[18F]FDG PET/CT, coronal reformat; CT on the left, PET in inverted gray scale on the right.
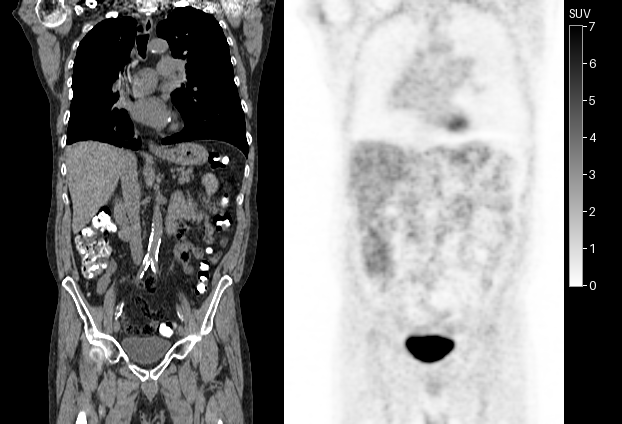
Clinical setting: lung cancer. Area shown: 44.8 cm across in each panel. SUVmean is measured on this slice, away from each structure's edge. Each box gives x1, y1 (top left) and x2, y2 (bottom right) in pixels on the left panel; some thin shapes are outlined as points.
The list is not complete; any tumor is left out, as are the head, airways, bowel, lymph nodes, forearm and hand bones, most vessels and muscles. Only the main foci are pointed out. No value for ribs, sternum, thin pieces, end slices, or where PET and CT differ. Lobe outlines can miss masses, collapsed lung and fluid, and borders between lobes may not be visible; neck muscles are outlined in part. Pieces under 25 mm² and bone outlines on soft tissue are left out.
The plane lies in the middle of the trunk.
[{"structure": "urinary bladder", "location": "x1=122 y1=336 x2=170 y2=363", "uptake": "peak above SUV 7, the top of the scale"}, {"structure": "liver", "location": "x1=65 y1=141 x2=123 y2=234", "uptake": "SUVmean 2.4"}, {"structure": "left lower lobe", "location": "x1=162 y1=98 x2=247 y2=155", "uptake": "SUVmean 0.3, well below the liver"}, {"structure": "right lower lobe", "location": "x1=66 y1=113 x2=140 y2=147", "uptake": "SUVmean 0.4, well below the liver"}, {"structure": "right middle lobe", "location": "x1=67 y1=98 x2=124 y2=136", "uptake": "SUVmean 0.3, well below the liver"}, {"structure": "left upper lobe", "location": "x1=157 y1=8 x2=237 y2=115", "uptake": "SUVmean 0.4, well below the liver"}, {"structure": "right upper lobe", "location": "x1=72 y1=17 x2=135 y2=100", "uptake": "SUVmean 0.4, well below the liver"}, {"structure": "pancreas", "location": "x1=175 y1=167 x2=191 y2=183", "uptake": "SUVmean 1.9, below the liver"}, {"structure": "stomach", "location": "x1=155 y1=143 x2=208 y2=164", "uptake": "SUVmean 2.3, similar to the liver"}, {"structure": "myocardium", "location": "x1=166 y1=118 x2=182 y2=132", "uptake": "peak SUV 4.7 in this picture"}, {"structure": "left atrium", "location": "x1=132 y1=96 x2=170 y2=128", "uptake": "SUVmean 1.6, below the liver"}, {"structure": "aorta", "location": "x1=147 y1=204 x2=162 y2=256 and x1=147 y1=39 x2=168 y2=52", "uptake": "SUVmean 1.7, below the liver"}, {"structure": "left common iliac artery", "location": "x1=151 y1=257 x2=157 y2=269"}, {"structure": "left iliac artery", "location": "x1=176 y1=306 x2=182 y2=322"}, {"structure": "right common iliac artery", "location": "x1=136 y1=257 x2=150 y2=277"}, {"structure": "right iliac artery", "location": "x1=114 y1=304 x2=121 y2=320"}, {"structure": "left external iliac or femoral vein", "location": "x1=178 y1=325 x2=184 y2=335"}, {"structure": "right external iliac vein", "location": "x1=113 y1=321 x2=119 y2=333"}, {"structure": "inferior vena cava", "location": "x1=120 y1=150 x2=141 y2=260", "uptake": "SUVmean 1.7, below the liver"}, {"structure": "portal and splenic vein", "location": "x1=171 y1=174 x2=175 y2=179"}, {"structure": "pulmonary artery", "location": "x1=132 y1=58 x2=175 y2=95", "uptake": "SUVmean 1.5, below the liver"}, {"structure": "left gluteus medius", "location": "x1=225 y1=304 x2=231 y2=327"}, {"structure": "right gluteus medius", "location": "x1=59 y1=302 x2=68 y2=346", "uptake": "SUVmean 0.7"}, {"structure": "left gluteus minimus", "location": "x1=216 y1=296 x2=228 y2=333", "uptake": "SUVmean 0.8"}, {"structure": "right gluteus minimus", "location": "x1=67 y1=295 x2=79 y2=340", "uptake": "SUVmean 0.8"}, {"structure": "left iliopsoas", "location": "x1=182 y1=287 x2=214 y2=333 and x1=200 y1=349 x2=215 y2=382 and x1=197 y1=341 x2=201 y2=346", "uptake": "SUVmean 1.0"}, {"structure": "right iliopsoas", "location": "x1=82 y1=293 x2=112 y2=333 and x1=82 y1=364 x2=96 y2=389", "uptake": "SUVmean 1.0"}, {"structure": "left acetabulum and pubic bone", "location": "outline 188,336 195,336 196,339 187,354 182,357 171,357 164,369 156,377 156,380 153,380 150,376 150,371 162,361 176,341", "uptake": "SUVmean 1.1"}, {"structure": "left ilium", "location": "outline 223,276 228,276 231,282 223,289 218,298 209,331 201,333 204,317 215,295 219,280", "uptake": "SUVmean 1.3"}, {"structure": "right hip bone", "location": "outline 67,276 74,283 74,288 88,311 95,329 101,334 111,336 117,341 121,350 132,364 147,371 148,376 145,380 141,380 137,374 134,374 124,359 119,359 112,363 95,344 89,342 84,329 84,321 78,312 75,300 62,284 62,281", "uptake": "SUVmean 1.1"}, {"structure": "right clavicle", "location": "x1=86 y1=0 x2=95 y2=7"}, {"structure": "left femur", "location": "x1=218 y1=420 x2=222 y2=423"}, {"structure": "right femur", "location": "x1=89 y1=347 x2=102 y2=359 and x1=76 y1=411 x2=86 y2=423"}, {"structure": "right humerus", "location": "x1=35 y1=0 x2=66 y2=27", "uptake": "SUVmean 0.5"}, {"structure": "left scapula", "location": "x1=234 y1=0 x2=238 y2=3"}, {"structure": "right scapula", "location": "x1=75 y1=6 x2=82 y2=14"}, {"structure": "vertebra", "location": "x1=136 y1=0 x2=157 y2=10", "uptake": "SUVmean 1.2"}, {"structure": "right ribs", "location": "x1=106 y1=13 x2=116 y2=18 and x1=83 y1=26 x2=91 y2=31 and x1=73 y1=41 x2=77 y2=50 and x1=68 y1=60 x2=72 y2=68 and x1=67 y1=77 x2=71 y2=87 and x1=69 y1=90 x2=72 y2=100 and x1=63 y1=111 x2=69 y2=125 and x1=61 y1=135 x2=65 y2=147 and x1=61 y1=163 x2=65 y2=175 and x1=62 y1=193 x2=67 y2=202"}, {"structure": "left ribs", "location": "x1=174 y1=2 x2=187 y2=7 and x1=204 y1=8 x2=212 y2=12 and x1=219 y1=21 x2=225 y2=27 and x1=227 y1=38 x2=231 y2=46 and x1=230 y1=56 x2=234 y2=65 and x1=235 y1=77 x2=238 y2=85 and x1=241 y1=101 x2=246 y2=112 and x1=246 y1=133 x2=250 y2=143 and x1=245 y1=165 x2=248 y2=175 and x1=237 y1=195 x2=242 y2=203"}]